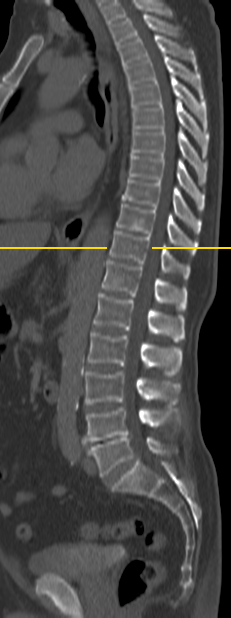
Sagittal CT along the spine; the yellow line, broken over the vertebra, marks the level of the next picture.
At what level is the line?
The line runs through the body of T11.
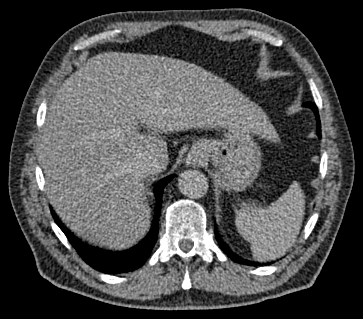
Transverse CT slice, soft-tissue window.
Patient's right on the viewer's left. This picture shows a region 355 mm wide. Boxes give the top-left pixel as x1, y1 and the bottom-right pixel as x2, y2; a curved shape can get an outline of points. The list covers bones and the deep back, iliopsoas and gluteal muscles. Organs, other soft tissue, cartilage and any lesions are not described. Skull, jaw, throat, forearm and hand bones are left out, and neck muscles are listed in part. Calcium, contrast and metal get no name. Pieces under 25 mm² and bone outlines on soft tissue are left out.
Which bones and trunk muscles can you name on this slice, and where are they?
Part of T10 at x1=182 y1=272 x2=190 y2=288. T11 vertebra: x1=161 y1=200 x2=212 y2=261. The left 7th rib is at x1=310 y1=80 x2=321 y2=105. The left 8th rib is at x1=321 y1=152 x2=326 y2=176. Left 9th rib: x1=305 y1=214 x2=317 y2=238. Left 10th rib: x1=251 y1=266 x2=277 y2=273. The left 11th rib is at x1=207 y1=235 x2=226 y2=261. Right 7th rib at x1=37 y1=102 x2=46 y2=124. The right 8th rib is at x1=36 y1=166 x2=43 y2=188. Right 9th rib: x1=51 y1=222 x2=67 y2=247. The right 10th rib is at x1=101 y1=274 x2=123 y2=282. The right 11th rib is at x1=150 y1=241 x2=163 y2=264. Left deep back muscles: x1=193 y1=263 x2=252 y2=291. Right deep back muscles: x1=125 y1=262 x2=180 y2=295.